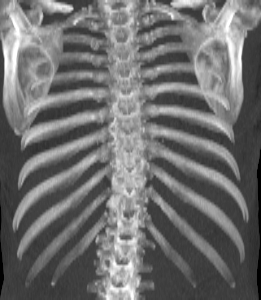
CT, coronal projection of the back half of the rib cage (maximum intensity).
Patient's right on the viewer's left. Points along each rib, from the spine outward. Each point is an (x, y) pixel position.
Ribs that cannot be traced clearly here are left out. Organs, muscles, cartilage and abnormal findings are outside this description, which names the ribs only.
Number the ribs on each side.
Right 1st rib: (89, 14) (70, 18)
Left 1st rib: (147, 8) (167, 8)
Right 2nd rib: (91, 25)
Left 2nd rib: (149, 20) (169, 17) (191, 21)
Right 3rd rib: (93, 42) (72, 37)
Left 3rd rib: (151, 36) (171, 29)
Right 4th rib: (94, 58) (73, 57)
Left 4th rib: (152, 53) (173, 46)
Right 5th rib: (96, 75) (75, 75) (55, 80)
Left 5th rib: (154, 72) (174, 68)
Right 6th rib: (97, 93) (76, 95) (55, 99)
Left 6th rib: (155, 89) (176, 88) (196, 91)
Right 7th rib: (97, 115) (77, 120) (56, 128)
Left 7th rib: (155, 109) (176, 110) (197, 117)
Right 8th rib: (99, 135) (78, 144) (58, 154)
Left 8th rib: (156, 131) (178, 136) (199, 145)
Right 9th rib: (100, 153) (79, 169) (58, 181)
Left 9th rib: (158, 148) (179, 162) (200, 171)
Right 10th rib: (100, 175) (78, 194) (56, 209)
Left 10th rib: (158, 172) (179, 188) (199, 201)
Right 11th rib: (99, 200) (76, 224) (51, 248)
Left 11th rib: (157, 198) (176, 219) (195, 237)
Right 12th rib: (96, 229) (71, 255)
Left 12th rib: (154, 231) (171, 253) (189, 274)